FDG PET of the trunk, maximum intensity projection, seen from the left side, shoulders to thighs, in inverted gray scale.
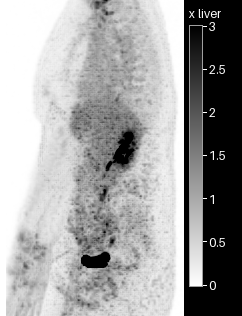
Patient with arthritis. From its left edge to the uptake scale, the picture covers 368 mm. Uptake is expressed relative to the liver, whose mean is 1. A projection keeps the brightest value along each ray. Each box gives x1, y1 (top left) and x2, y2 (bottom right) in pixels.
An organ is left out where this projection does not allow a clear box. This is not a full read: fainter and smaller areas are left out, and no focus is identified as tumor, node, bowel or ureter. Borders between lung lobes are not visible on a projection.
[{"structure": "heart", "location": "x1=73 y1=64 x2=122 y2=110", "uptake": "peak uptake 1.6 times the liver's mean"}, {"structure": "liver", "location": "x1=63 y1=89 x2=146 y2=194", "uptake": "projected value about 1.5 x the liver's mean"}, {"structure": "urinary bladder", "location": "x1=77 y1=249 x2=113 y2=274", "uptake": "peak above 3 times the liver's mean, the top of the scale"}, {"structure": "kidney region", "location": "x1=102 y1=125 x2=140 y2=185", "uptake": "peak above 3 times the liver's mean, the top of the scale"}]
There is a focus of increased uptake in or next to an arm or hand (peak uptake 2.9 times the liver's mean), at x1=91 y1=0 x2=114 y2=16. A focus of increased uptake lies at the level of the lower neck or upper chest, at x1=99 y1=14 x2=106 y2=23; peak uptake 1.9 times the liver's mean.
Further increased uptake at x1=99 y1=185 x2=107 y2=201 and x1=109 y1=237 x2=115 y2=246 (brightest of these: peak above 3 times the liver's mean, the top of the scale) lies outside the named organs, though on this projection it may overlap them.